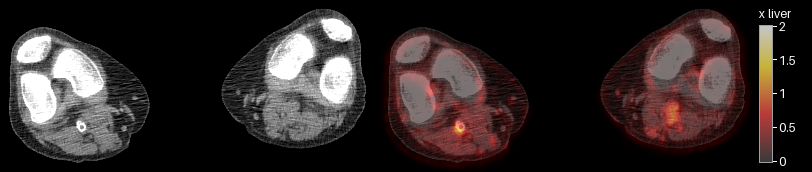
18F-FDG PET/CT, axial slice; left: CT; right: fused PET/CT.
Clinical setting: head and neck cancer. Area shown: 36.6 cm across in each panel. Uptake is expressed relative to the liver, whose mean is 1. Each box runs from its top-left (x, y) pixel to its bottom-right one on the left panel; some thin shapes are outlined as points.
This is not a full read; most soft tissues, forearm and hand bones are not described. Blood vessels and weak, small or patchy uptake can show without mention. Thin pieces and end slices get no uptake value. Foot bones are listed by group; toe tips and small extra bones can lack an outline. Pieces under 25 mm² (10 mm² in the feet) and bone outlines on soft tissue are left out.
Knee region.
[{"structure": "left femur", "location": "(268, 33) to (315, 82) and (318, 56) to (352, 105)", "uptake": "mean uptake 0.1 times the liver's"}, {"structure": "right femur", "location": "(20, 49) to (103, 124)", "uptake": "mean uptake 0.1 times the liver's"}, {"structure": "left patella", "location": "(321, 18) to (351, 40)", "uptake": "mean uptake 0.1 times the liver's"}, {"structure": "right patella", "location": "(16, 35) to (50, 62)", "uptake": "mean uptake 0.1 times the liver's"}]